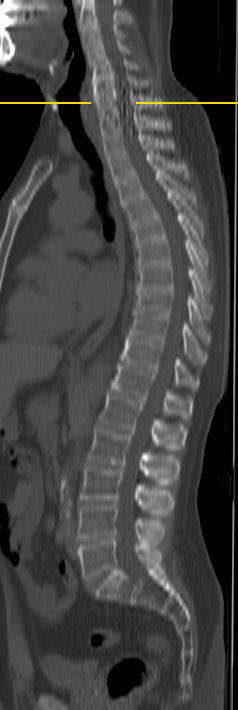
Sagittal CT along the spine; the yellow line, broken over the vertebra, marks the level of the next picture.
Level: C7.
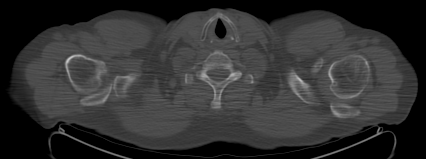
CT, axial slice, bone window.
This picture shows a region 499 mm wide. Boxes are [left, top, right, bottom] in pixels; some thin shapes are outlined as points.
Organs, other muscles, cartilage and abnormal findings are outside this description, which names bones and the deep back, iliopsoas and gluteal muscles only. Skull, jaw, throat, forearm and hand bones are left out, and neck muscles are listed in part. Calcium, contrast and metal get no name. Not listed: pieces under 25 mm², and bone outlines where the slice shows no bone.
Anatomy:
- C7: outline 215,51 226,55 232,61 231,68 241,73 223,88 217,108 211,105 214,98 212,87 198,78 191,68 194,66 196,71 201,70 203,65 195,64 202,62
- Part of T1: [185, 74, 192, 83] and [245, 74, 252, 82]
- Left clavicle: [289, 72, 314, 101]
- Right clavicle: [112, 74, 136, 95]
- Left humerus: [328, 54, 369, 100]
- Right humerus: [65, 54, 106, 94]
- Left scapula: [331, 99, 357, 117] and [316, 61, 321, 67]
- Right scapula: [81, 82, 112, 105]
- Left paraspinal muscles (part): [224, 84, 247, 108]
- Right paraspinal muscles (part): [186, 83, 210, 106]